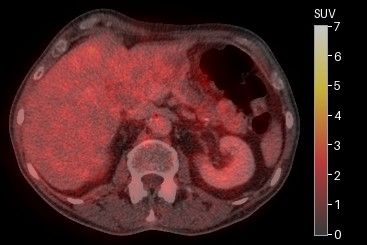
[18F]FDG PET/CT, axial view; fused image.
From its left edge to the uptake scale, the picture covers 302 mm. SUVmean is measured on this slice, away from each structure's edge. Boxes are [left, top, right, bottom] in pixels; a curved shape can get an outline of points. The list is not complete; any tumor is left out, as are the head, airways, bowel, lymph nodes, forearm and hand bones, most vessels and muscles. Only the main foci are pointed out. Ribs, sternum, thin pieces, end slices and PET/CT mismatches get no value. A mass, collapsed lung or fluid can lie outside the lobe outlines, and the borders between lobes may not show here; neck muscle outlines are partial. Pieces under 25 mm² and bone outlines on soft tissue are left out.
Abdominal level.
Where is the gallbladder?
At [107, 81, 112, 88].
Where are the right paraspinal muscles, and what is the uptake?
At [84, 197, 147, 226]; mean SUV 0.7.
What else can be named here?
Left psoas muscle: [181, 155, 189, 180]
Portal or splenic vein: [145, 84, 183, 100]; mean SUV 1.9, similar to the liver
Aorta: [151, 116, 170, 135]; mean SUV 2.0, similar to the liver
Left kidney: [197, 136, 253, 188]; mean SUV 1.9, similar to the liver
Vertebrae (parts of two levels): [128, 140, 178, 202] and [139, 189, 144, 199] and [159, 189, 166, 199] and [147, 212, 153, 219]; mean SUV 1.0
Liver: [24, 32, 190, 189]; mean SUV 1.9
IVC: [128, 103, 150, 119]; mean SUV 1.7, similar to the liver
Right ribs: [34, 67, 43, 79] and [17, 109, 23, 123] and [28, 164, 36, 177] and [68, 198, 81, 203]
Right psoas muscle: [114, 156, 127, 182]
Right kidney: [94, 155, 109, 171]
Left paraspinal muscles: [161, 195, 224, 226]; mean SUV 0.7
Stomach with its contents: [161, 56, 187, 77]; mean SUV 1.6, below the liver
Pancreas: [147, 76, 196, 105]; mean SUV 1.5, below the liver
Left ribs: [274, 80, 283, 88] and [287, 112, 292, 126] and [271, 167, 280, 185] and [233, 198, 247, 203]
Spleen: [261, 124, 281, 165]; mean SUV 1.2, below the liver